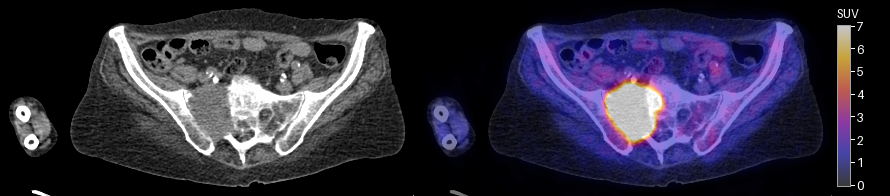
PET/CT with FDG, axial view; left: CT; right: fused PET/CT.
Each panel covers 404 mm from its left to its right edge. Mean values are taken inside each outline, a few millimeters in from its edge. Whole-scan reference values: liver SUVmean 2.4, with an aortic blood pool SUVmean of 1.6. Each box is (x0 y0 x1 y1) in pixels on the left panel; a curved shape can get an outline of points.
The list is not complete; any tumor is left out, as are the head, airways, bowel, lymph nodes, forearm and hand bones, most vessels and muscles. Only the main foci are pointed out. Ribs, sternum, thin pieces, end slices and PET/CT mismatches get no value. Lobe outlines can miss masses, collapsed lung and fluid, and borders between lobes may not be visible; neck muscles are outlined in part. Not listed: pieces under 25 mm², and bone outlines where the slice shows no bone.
The slice passes through the pelvis.
On this slice:
- Right iliac artery: (207 66 215 76)
- Left iliac vein: (279 81 292 93)
- Right iliac vein: (197 72 209 82)
- Left deep back muscles: (250 146 275 165); SUVmean 1.4
- Right deep back muscles: (214 146 236 165); SUVmean 1.3
- Left gluteus maximus: outline 350,114 353,115 352,121 343,130 310,153 296,156 308,138; SUVmean 1.2
- Right gluteus maximus: outline 131,114 144,115 175,132 189,146 190,154 174,153 134,127; SUVmean 1.3
- Left gluteus medius: outline 373,54 381,60 381,76 372,90 329,124 313,128 317,118 357,84; SUVmean 1.6
- Right gluteus medius: outline 107,66 134,92 164,109 175,125 165,124 114,91 105,76; SUVmean 1.4
- Right gluteus minimus: outline 114,46 122,64 146,94 140,93 123,79 117,68 113,53
- Left iliopsoas: outline 351,48 352,56 346,70 340,79 324,90 310,90 291,77 291,68 296,63 306,63 314,78 338,71; SUVmean 2.1
- Right iliopsoas: (142 65 198 90); SUVmean 2.2
- Left ilium: outline 361,21 372,26 373,31 364,43 360,68 316,117 301,142 289,153 280,154 276,143 285,136 300,113 304,92 323,92 340,80 347,70; SUVmean 2.0
- Right ilium: outline 116,26 122,26 139,68 154,85 165,91 183,91 184,104 193,121 212,142 209,154 197,150 173,115 131,76 119,46 110,36 111,29; SUVmean 1.9
- Sacrum: (185 77 304 161); SUVmean 1.9 away from the focus
An area of increased uptake lies at the edge of the sacrum, covering (186 80 246 143); peak above SUV 7, the top of the scale.